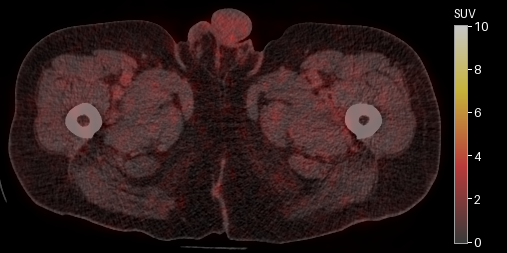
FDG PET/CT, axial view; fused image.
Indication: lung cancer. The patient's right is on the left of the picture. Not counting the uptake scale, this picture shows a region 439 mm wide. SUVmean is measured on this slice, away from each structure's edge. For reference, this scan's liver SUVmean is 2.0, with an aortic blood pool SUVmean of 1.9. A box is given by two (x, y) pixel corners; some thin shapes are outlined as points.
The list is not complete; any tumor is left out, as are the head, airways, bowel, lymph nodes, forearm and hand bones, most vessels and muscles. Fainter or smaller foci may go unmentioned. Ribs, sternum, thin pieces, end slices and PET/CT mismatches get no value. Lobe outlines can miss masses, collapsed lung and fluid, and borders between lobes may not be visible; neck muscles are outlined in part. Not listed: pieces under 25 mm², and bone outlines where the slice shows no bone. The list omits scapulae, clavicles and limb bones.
Level of the upper thighs, below the pelvic bones.
The left gluteus maximus is at (317, 158)-(373, 204), SUVmean 0.6. Right gluteus maximus (74, 160)-(167, 214): SUVmean 0.7.